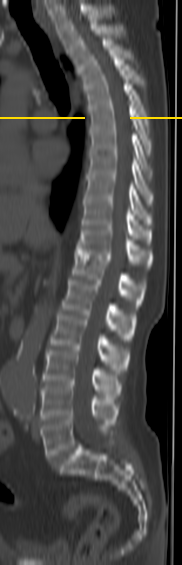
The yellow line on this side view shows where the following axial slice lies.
The slice is at T6.
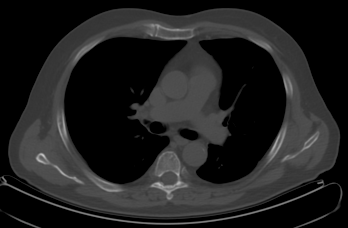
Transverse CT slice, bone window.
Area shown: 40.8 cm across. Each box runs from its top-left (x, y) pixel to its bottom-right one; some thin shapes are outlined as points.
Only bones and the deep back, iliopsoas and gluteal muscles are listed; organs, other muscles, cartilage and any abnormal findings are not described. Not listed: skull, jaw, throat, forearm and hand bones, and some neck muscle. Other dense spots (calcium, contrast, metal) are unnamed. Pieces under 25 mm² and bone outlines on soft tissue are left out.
Labeled structures:
- Part of T5: (166, 193) to (171, 199)
- T6 vertebra: (150, 151) to (189, 193)
- Left 4th rib: (253, 40) to (272, 52)
- Left 5th rib: (283, 75) to (291, 97)
- Left 6th rib: outline (284, 127) (286, 128) (281, 144) (273, 157) (266, 164) (268, 155) (281, 129)
- Right 4th rib: (73, 40) to (99, 64)
- Right 5th rib: (57, 111) to (67, 149)
- Right 6th rib: (89, 174) to (122, 191)
- Sternum: (155, 25) to (194, 39)
- Left scapula: (283, 132) to (318, 160)
- Right scapula: outline (39, 153) (43, 153) (50, 162) (56, 165) (64, 173) (73, 176) (82, 182) (78, 182) (65, 176) (50, 164) (39, 162) (36, 159) (36, 156)
- Left deep back muscles: (174, 190) to (204, 203)
- Right deep back muscles: (136, 189) to (165, 203)